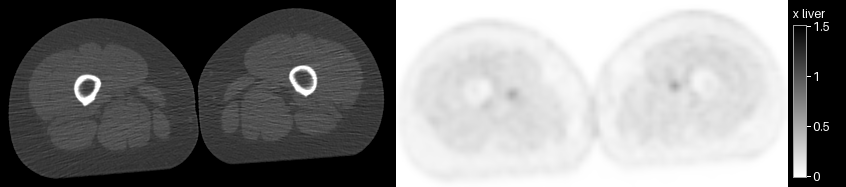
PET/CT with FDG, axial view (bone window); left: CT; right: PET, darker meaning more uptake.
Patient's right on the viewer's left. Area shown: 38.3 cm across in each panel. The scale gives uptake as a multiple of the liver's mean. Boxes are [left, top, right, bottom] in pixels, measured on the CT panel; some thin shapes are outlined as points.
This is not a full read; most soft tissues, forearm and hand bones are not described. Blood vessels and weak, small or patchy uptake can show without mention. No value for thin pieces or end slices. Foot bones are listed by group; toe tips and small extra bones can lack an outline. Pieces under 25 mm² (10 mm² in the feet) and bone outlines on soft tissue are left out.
Thigh level.
| Structure | Location | Uptake |
|---|---|---|
| left femur | [288, 64, 317, 97] | mean uptake 0.1 times the liver's |
| right femur | [73, 73, 101, 106] | mean uptake 0.1 times the liver's |